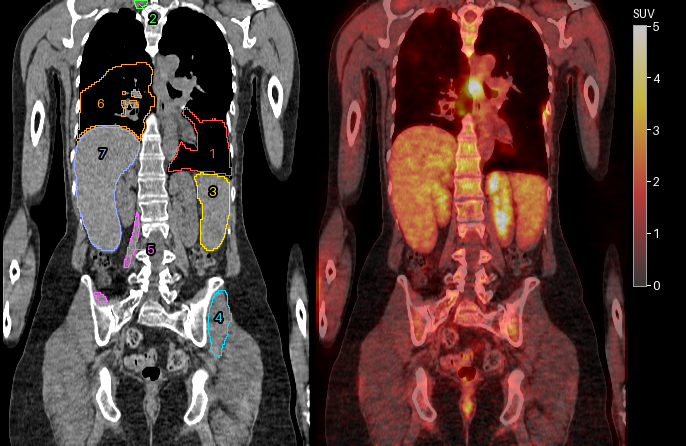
[18F]FDG PET/CT, coronal slice; CT on the left, PET fused with CT on the right.
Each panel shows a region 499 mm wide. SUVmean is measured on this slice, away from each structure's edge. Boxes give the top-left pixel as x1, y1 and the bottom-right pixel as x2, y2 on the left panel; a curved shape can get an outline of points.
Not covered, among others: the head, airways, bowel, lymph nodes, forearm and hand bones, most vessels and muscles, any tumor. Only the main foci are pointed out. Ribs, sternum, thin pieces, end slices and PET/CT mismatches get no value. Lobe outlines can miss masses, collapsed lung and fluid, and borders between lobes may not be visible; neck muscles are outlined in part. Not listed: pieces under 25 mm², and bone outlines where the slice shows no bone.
The plane lies in the middle of the trunk.
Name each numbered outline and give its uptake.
1: left lower lobe, SUVmean 0.5
2: right deep back muscles
3: spleen, SUVmean 2.4
4: left gluteus medius, SUVmean 0.7
5: right psoas and iliacus, SUVmean 1.1
6: right lower lobe, SUVmean 0.7 outside the focus
7: liver, SUVmean 2.5
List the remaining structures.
Left kidney: x1=169 y1=172 x2=196 y2=244; SUVmean 3.7
Right kidney: x1=116 y1=180 x2=134 y2=226 and x1=126 y1=169 x2=133 y2=179
Left upper lobe: x1=158 y1=7 x2=231 y2=121; SUVmean 0.4
Right upper lobe: x1=80 y1=9 x2=149 y2=91; SUVmean 0.6
Myocardium: x1=185 y1=131 x2=196 y2=143
Aorta: x1=163 y1=120 x2=177 y2=160 and x1=164 y1=56 x2=178 y2=72; SUVmean 1.7
Pulmonary artery: x1=173 y1=79 x2=184 y2=89; SUVmean 1.8
Left deep back muscles: x1=159 y1=0 x2=171 y2=5
Left gluteus maximus: x1=214 y1=334 x2=260 y2=445; SUVmean 0.6
Right gluteus maximus: x1=44 y1=326 x2=91 y2=445; SUVmean 0.7
Right gluteus medius: x1=66 y1=285 x2=91 y2=348; SUVmean 0.8
Left psoas: outline 169,206 179,232 185,259 187,260 185,271 180,265 179,255 171,237; SUVmean 1.1
Left iliacus: x1=193 y1=294 x2=199 y2=299
Left ilium: outline 211,277 220,277 222,282 215,290 205,309 205,340 203,346 197,346 191,338 186,336 188,334 188,320 190,319 190,305 196,304 204,297; SUVmean 2.0
Left hip bone: x1=183 y1=369 x2=207 y2=424; SUVmean 1.1
Right ilium: outline 82,275 88,275 90,279 95,303 109,305 111,316 114,319 115,331 109,334 107,342 101,346 96,342 89,290 80,280; SUVmean 1.8
Right hip bone: x1=96 y1=367 x2=119 y2=421; SUVmean 1.2
Sacrum: x1=138 y1=300 x2=189 y2=336 and x1=111 y1=287 x2=147 y2=329 and x1=159 y1=285 x2=176 y2=303; SUVmean 1.8
Left humerus: x1=268 y1=75 x2=282 y2=117; SUVmean 0.9
Right humerus: x1=30 y1=101 x2=43 y2=145; SUVmean 1.1
Left scapula: outline 247,15 249,17 247,35 254,37 254,42 250,48 244,48 243,30 238,23 232,20 242,21 and x1=252 y1=0 x2=269 y2=8; SUVmean 1.1
Right scapula: outline 67,0 74,0 73,8 77,15 82,15 87,11 95,11 95,14 82,16 74,22 71,48 66,48 63,44 63,39 65,37 68,39 71,33 72,19; SUVmean 1.1
Vertebrae (parts of 13 levels): x1=143 y1=0 x2=177 y2=12 and x1=143 y1=13 x2=164 y2=36 and x1=145 y1=36 x2=159 y2=50 and x1=146 y1=51 x2=156 y2=55 and x1=148 y1=114 x2=154 y2=119 and x1=143 y1=120 x2=158 y2=136 and x1=140 y1=137 x2=161 y2=155 and x1=138 y1=157 x2=164 y2=175 and x1=138 y1=178 x2=166 y2=198 and x1=139 y1=201 x2=167 y2=220 and x1=142 y1=223 x2=167 y2=235 and x1=136 y1=247 x2=148 y2=267 and x1=163 y1=249 x2=174 y2=261 and x1=129 y1=266 x2=149 y2=284 and x1=160 y1=268 x2=178 y2=284; SUVmean 2.7
Right ribs: x1=94 y1=9 x2=107 y2=20 and x1=136 y1=15 x2=142 y2=20 and x1=82 y1=34 x2=88 y2=44 and x1=77 y1=56 x2=81 y2=66 and x1=76 y1=77 x2=79 y2=87 and x1=76 y1=99 x2=79 y2=113 and x1=74 y1=126 x2=78 y2=138 and x1=70 y1=150 x2=73 y2=160 and x1=72 y1=182 x2=74 y2=194 and x1=80 y1=219 x2=81 y2=226
Left ribs: x1=182 y1=4 x2=199 y2=10 and x1=216 y1=22 x2=224 y2=33 and x1=228 y1=45 x2=232 y2=55 and x1=232 y1=66 x2=234 y2=74 and x1=232 y1=82 x2=235 y2=91 and x1=230 y1=103 x2=234 y2=113 and x1=226 y1=114 x2=229 y2=130 and x1=230 y1=144 x2=231 y2=153 and x1=232 y1=187 x2=234 y2=200
Increased uptake in or close to the left kidney lies at x1=174 y1=174 x2=181 y2=192, x1=178 y1=197 x2=182 y2=203 and x1=179 y1=210 x2=192 y2=233; brightest of these: peak above SUV 5, the top of the scale. On PET there is increased uptake at x1=123 y1=199 x2=126 y2=201, in or next to the right kidney (peak SUV 4.4 in this picture).
There is a focus of increased uptake in the chest, near the midline, next to the right lower lobe (peak above SUV 5, the top of the scale), at x1=149 y1=79 x2=165 y2=96. A focus of increased uptake lies in the right lower lobe, at x1=144 y1=111 x2=147 y2=113; peak SUV 3.9 in this picture.